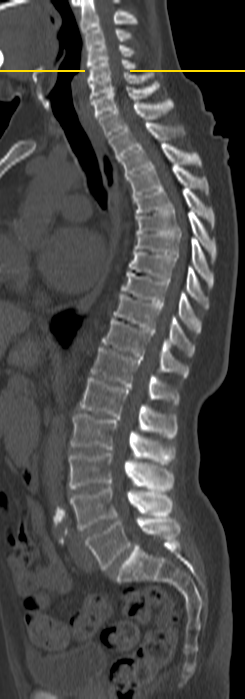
The yellow line on this side view shows where the following axial slice lies.
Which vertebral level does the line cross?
The line runs through the body of C5.
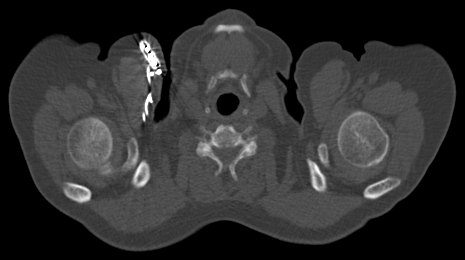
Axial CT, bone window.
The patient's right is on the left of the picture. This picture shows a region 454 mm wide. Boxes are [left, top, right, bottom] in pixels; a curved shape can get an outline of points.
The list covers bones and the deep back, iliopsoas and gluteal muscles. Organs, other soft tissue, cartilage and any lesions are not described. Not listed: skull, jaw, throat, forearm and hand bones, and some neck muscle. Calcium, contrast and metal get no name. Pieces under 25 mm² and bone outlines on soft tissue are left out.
Anatomy:
- C5 vertebra: outline 220,125 227,125 237,133 250,127 241,138 246,147 256,145 253,155 242,156 233,167 236,180 232,178 229,164 242,152 245,147 242,144 211,145 211,152 225,168 218,175 216,160 199,155 196,150 199,145 209,146 205,143 211,138 208,133 201,139 197,138 203,135 203,128 213,133 and [248, 136, 256, 141]
- Part of C6: [199, 142, 208, 146] and [246, 142, 255, 146]
- Left clavicle: [307, 159, 327, 192]
- Right clavicle: [130, 160, 150, 188]
- Left humerus: [337, 111, 389, 168]
- Right humerus: [67, 117, 112, 170]
- Left scapula: [364, 177, 399, 199] and [318, 144, 328, 167]
- Right scapula: outline 132,140 136,143 138,159 131,173 104,175 95,171 109,160 121,166 127,158 128,145 and [63, 182, 91, 203]
- Left deep back muscles (part): [240, 171, 253, 189]
- Right deep back muscles (part): [197, 179, 205, 186]